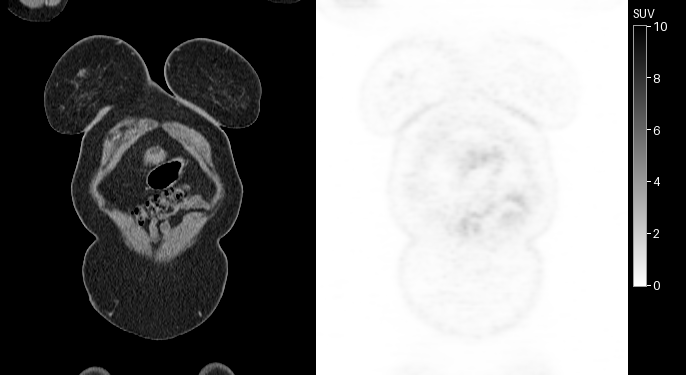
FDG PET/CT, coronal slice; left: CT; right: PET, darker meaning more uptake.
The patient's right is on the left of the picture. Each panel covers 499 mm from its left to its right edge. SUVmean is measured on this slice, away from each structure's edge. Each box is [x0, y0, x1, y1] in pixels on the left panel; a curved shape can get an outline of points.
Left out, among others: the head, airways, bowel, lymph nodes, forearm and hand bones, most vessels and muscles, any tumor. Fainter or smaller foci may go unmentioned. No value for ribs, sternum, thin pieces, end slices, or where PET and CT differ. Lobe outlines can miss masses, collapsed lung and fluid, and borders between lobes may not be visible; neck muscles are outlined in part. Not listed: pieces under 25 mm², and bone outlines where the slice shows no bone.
The plane lies in the front part of the trunk.
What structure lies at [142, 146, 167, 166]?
Liver.
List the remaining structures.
Stomach with its contents: [145, 156, 184, 188]; mean SUV 0.5